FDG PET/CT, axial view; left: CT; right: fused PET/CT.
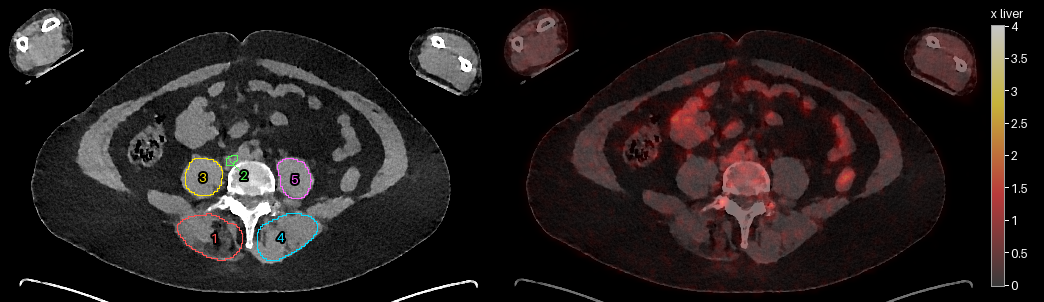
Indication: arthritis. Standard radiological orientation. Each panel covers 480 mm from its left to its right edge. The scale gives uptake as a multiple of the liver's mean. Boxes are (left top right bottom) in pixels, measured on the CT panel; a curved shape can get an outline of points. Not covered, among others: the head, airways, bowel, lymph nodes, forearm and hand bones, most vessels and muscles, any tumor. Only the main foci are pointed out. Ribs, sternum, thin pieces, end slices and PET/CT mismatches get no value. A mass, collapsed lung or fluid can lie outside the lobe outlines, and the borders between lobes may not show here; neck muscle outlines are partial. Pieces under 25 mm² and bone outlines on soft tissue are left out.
The slice passes through the abdomen.
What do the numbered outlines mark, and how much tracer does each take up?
1: right paraspinal muscles, about 0.2 x liver
2: right common iliac vein
3: right psoas muscle, about 0.2 x liver
4: left paraspinal muscles, about 0.2 x liver
5: left psoas muscle, about 0.2 x liver
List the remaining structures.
Left common iliac artery: (252 149 262 158)
Right common iliac artery: (238 144 248 155)
Left common iliac vein: (240 153 253 158)
Vertebra: outline 245,161 261,162 267,166 274,181 273,191 254,195 230,193 246,210 254,210 262,202 268,202 270,207 270,211 257,216 250,248 246,246 246,227 239,215 228,206 208,211 228,189 232,167; about 0.7 x liver